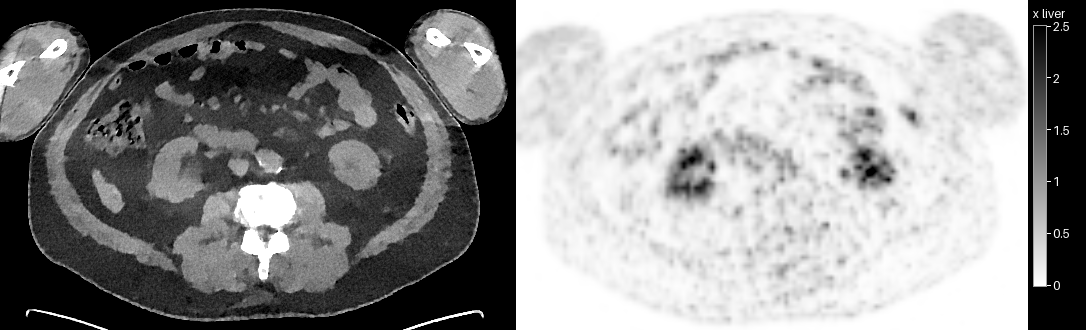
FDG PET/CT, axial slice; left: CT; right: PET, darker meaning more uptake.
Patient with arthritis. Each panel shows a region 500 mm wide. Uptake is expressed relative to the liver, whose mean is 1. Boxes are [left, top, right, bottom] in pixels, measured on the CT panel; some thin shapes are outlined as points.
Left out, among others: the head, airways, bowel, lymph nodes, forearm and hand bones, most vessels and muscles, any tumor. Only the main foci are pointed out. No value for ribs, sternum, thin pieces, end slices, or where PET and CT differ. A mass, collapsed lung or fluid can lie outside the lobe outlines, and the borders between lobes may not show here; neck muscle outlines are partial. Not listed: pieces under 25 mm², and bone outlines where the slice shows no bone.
Abdominal level.
| Structure | Location | Uptake |
|---|---|---|
| left kidney | [328, 139, 380, 187] | about 1.4 x liver |
| right kidney | [149, 136, 200, 201] | about 1.4 x liver |
| liver | [95, 176, 120, 210] | - |
| aorta | [255, 148, 281, 172] | about 0.9 x liver |
| IVC | [229, 157, 248, 175] | about 0.8 x liver |
| left paraspinal muscles | [272, 242, 344, 290] | about 0.3 x liver |
| right paraspinal muscles | [184, 243, 254, 290] | about 0.2 x liver |
| left psoas muscle | [294, 185, 322, 228] | about 0.2 x liver |
| right psoas muscle | [204, 191, 234, 231] | about 0.3 x liver |
| vertebrae (parts of two levels) | [240, 181, 294, 227] and [241, 231, 256, 251] and [272, 232, 288, 250] and [249, 237, 282, 279] | about 0.4 x liver |
On PET there is increased uptake at [344, 151, 352, 160] and [349, 166, 361, 176], in or next to the left kidney (brightest of these: peak above the display maximum of 2.5 x liver). On PET there is increased uptake at [165, 150, 184, 168] and [179, 182, 189, 190], in or next to the right kidney (highest among them: peak above the display maximum of 2.5 x liver).